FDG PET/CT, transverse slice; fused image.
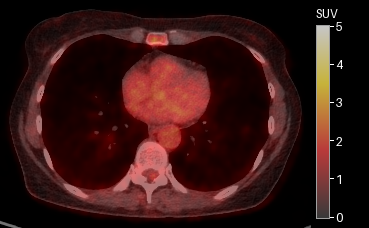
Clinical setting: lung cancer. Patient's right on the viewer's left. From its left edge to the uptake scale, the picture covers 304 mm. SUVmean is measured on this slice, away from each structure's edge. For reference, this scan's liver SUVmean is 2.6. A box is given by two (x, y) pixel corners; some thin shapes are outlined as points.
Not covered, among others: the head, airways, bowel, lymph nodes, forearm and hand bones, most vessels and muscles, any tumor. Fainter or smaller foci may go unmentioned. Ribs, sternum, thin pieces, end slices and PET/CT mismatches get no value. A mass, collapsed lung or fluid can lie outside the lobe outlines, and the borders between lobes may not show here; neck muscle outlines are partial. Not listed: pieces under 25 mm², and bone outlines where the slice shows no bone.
Thoracic level.
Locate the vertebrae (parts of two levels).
At (136, 142)-(166, 169) and (134, 171)-(144, 180) and (155, 173)-(164, 181) and (133, 179)-(166, 200).
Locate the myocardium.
Outline (188, 69) (206, 72) (212, 80) (213, 94) (204, 113) (187, 121) (181, 117) (195, 109) (203, 98) (201, 79) (191, 76) (176, 84) (159, 84).
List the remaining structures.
Right lower lobe: (42, 79)-(147, 188); SUVmean 0.5, well below the liver
Left deep back muscles: (153, 189)-(199, 208); SUVmean 0.8
Right deep back muscles: (110, 188)-(144, 205); SUVmean 0.9
Left ventricle: (156, 77)-(203, 115); SUVmean 1.8, below the liver
Right ventricle: (144, 55)-(189, 86); SUVmean 1.6, below the liver
Aorta: (157, 125)-(181, 148); SUVmean 2.0, below the liver
Right ribs: (51, 51)-(61, 64) and (37, 87)-(42, 101) and (37, 117)-(41, 133) and (44, 151)-(53, 170) and (113, 166)-(134, 191) and (66, 186)-(87, 197)
Right atrium: (118, 66)-(149, 112); SUVmean 1.6, below the liver
Left lower lobe: (169, 103)-(267, 190); SUVmean 0.5, well below the liver
Right middle lobe: (46, 35)-(150, 87); SUVmean 0.2, well below the liver
Sternum: (146, 32)-(168, 44)
Left upper lobe: (162, 37)-(269, 111); SUVmean 0.3, well below the liver
Left atrium: (142, 99)-(181, 121); SUVmean 1.9, below the liver
Left ribs: (251, 51)-(264, 63) and (268, 85)-(273, 97) and (268, 117)-(273, 134) and (252, 152)-(262, 170) and (166, 166)-(187, 192) and (214, 187)-(235, 199)